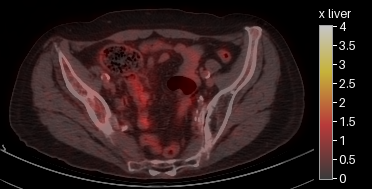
PET/CT with FDG, axial slice; PET fused with CT.
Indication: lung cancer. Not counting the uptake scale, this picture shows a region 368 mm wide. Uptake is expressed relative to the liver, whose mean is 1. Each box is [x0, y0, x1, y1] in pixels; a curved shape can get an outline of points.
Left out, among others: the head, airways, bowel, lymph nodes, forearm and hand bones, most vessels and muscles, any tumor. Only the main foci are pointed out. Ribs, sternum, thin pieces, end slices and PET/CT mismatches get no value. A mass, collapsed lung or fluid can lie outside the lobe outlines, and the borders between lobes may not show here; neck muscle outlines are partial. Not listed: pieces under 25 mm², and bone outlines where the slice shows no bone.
Pelvis.
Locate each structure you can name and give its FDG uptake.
The left external iliac artery is at [202, 72, 209, 78]. Right external iliac artery at [102, 74, 109, 80]. Left external iliac vein: [205, 78, 213, 87]. Right external iliac vein at [103, 81, 112, 88]. The left gluteus maximus is at outline 264,112 268,115 267,122 256,135 230,154 210,160 213,153 238,127, mean uptake 0.2 times the liver's. Right gluteus maximus outline 41,112 53,113 78,127 97,144 119,156 125,168 61,140 42,123: mean uptake 0.2 times the liver's. The left gluteus medius is at outline 267,47 274,51 278,63 272,95 264,106 231,125 230,119 235,109 262,77, mean uptake 0.2 times the liver's. The right gluteus medius is at outline 44,56 49,62 54,87 89,122 90,128 59,111 38,105 33,88 34,74 38,62, mean uptake 0.3 times the liver's. Left gluteus minimus: outline 260,47 262,65 259,76 251,87 238,98 239,91 253,74. Right gluteus minimus at outline 51,53 56,58 65,84 82,107 73,102 60,89 52,68. Left iliopsoas outline 246,41 247,53 239,75 227,87 219,88 206,70 206,63 216,62 219,66 218,73 224,74 237,61: mean uptake 0.2 times the liver's. The right iliopsoas is at outline 64,49 86,68 99,71 98,90 90,88 74,72, mean uptake 0.3 times the liver's. The left ilium is at outline 254,26 259,27 261,33 257,41 253,72 235,94 226,123 207,152 204,130 207,106 241,74 249,51 249,35 246,29, mean uptake 0.3 times the liver's. Right ilium, outline 56,47 73,72 107,105 111,115 110,136 106,136 95,124 86,106 67,87, mean uptake 0.6 times the liver's. Sacrum, outline 202,147 205,147 207,155 203,154 196,166 179,167 173,175 166,173 164,168 155,174 151,174 145,167 139,170 128,168 129,161 182,161 194,156 and [197, 109, 205, 132], mean uptake 0.3 times the liver's.